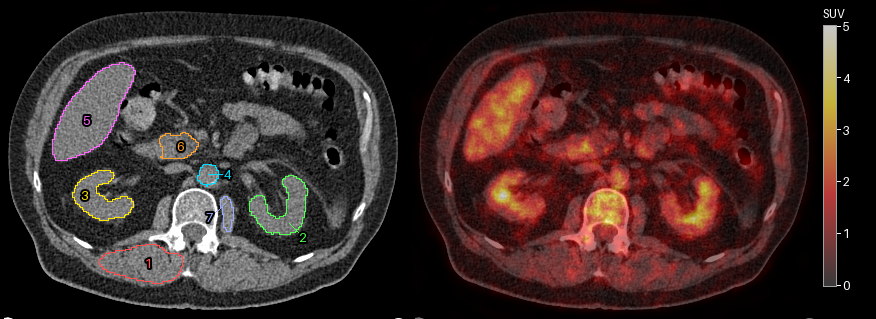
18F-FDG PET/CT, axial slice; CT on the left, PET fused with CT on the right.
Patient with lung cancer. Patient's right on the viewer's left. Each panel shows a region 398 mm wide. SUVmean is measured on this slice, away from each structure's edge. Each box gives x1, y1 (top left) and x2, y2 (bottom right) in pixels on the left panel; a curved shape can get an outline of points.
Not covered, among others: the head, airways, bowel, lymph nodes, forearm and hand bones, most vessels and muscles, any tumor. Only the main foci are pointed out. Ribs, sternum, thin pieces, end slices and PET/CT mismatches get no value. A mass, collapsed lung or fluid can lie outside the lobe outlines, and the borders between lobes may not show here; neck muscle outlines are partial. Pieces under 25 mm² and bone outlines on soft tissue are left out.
Abdomen.
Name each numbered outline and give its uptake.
1: right deep back muscles, SUVmean 1.0
2: left kidney, SUVmean 2.4, similar to the liver
3: right kidney, SUVmean 2.4, similar to the liver
4: aorta, SUVmean 2.1, similar to the liver
5: liver, SUVmean 2.1
6: pancreas, SUVmean 1.9, similar to the liver
7: left psoas, SUVmean 1.1
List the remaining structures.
Spleen: x1=329 y1=208 x2=342 y2=226
Inferior vena cava: x1=165 y1=162 x2=185 y2=172
Left deep back muscles: x1=199 y1=249 x2=282 y2=289; SUVmean 0.9
Right psoas: x1=156 y1=199 x2=167 y2=226
Vertebrae (parts of two levels): x1=149 y1=188 x2=221 y2=254 and x1=177 y1=241 x2=184 y2=249 and x1=199 y1=242 x2=205 y2=252; SUVmean 2.7
Right ribs: x1=34 y1=172 x2=39 y2=189 and x1=74 y1=238 x2=90 y2=248
Left ribs: x1=354 y1=202 x2=364 y2=218 and x1=296 y1=253 x2=313 y2=260
On PET there is increased uptake at x1=87 y1=191 x2=96 y2=199, in or next to the right kidney (peak above SUV 5, the top of the scale).